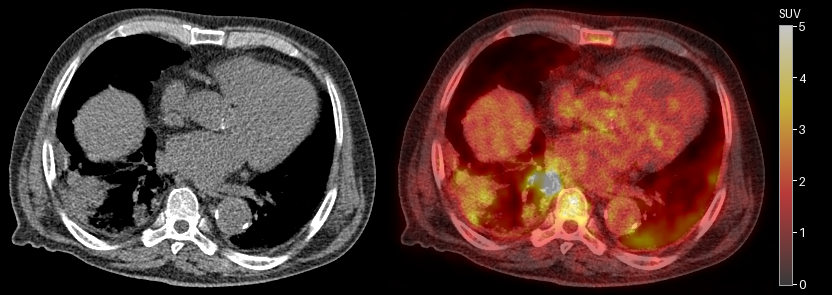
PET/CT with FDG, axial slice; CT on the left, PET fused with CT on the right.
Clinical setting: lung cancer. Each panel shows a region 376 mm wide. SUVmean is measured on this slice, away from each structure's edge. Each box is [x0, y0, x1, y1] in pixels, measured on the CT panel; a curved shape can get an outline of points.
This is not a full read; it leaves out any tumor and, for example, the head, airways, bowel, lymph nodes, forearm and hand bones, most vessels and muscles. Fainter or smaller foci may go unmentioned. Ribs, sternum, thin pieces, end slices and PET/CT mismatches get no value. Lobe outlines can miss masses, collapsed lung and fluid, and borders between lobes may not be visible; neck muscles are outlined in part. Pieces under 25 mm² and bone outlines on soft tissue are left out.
Lower chest and upper abdomen.
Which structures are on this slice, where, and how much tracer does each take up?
On this slice:
- Liver: [74, 90, 144, 158]; SUVmean 2.2
- Right middle lobe: [57, 36, 188, 135] and [146, 130, 153, 135]; SUVmean 0.6
- Left upper lobe: outline 323,94 327,94 330,100 334,143 327,183 318,204 302,190 266,173 284,164 312,135 322,116; SUVmean 1.3
- Myocardium: outline 285,76 299,77 313,87 317,99 316,116 304,138 284,158 268,167 252,166 249,156 260,156 274,150 294,132 306,112 306,96 297,87 283,86 269,93 248,115 235,110 235,104 260,85; SUVmean 1.5
- Left atrium: [171, 130, 247, 183]; SUVmean 2.0
- Right atrium: [160, 79, 188, 124]; SUVmean 2.1
- Left ventricle: [226, 87, 307, 155]; SUVmean 2.0
- Right ventricle: [209, 57, 288, 103]; SUVmean 1.7
- Aorta: [215, 197, 251, 233] and [189, 90, 222, 127]; SUVmean 2.2
- Left deep back muscles: [180, 244, 227, 270]; SUVmean 1.0
- Right deep back muscles: [124, 242, 170, 261]; SUVmean 1.0
- Sternum: [190, 28, 225, 44]
- Vertebrae (parts of two levels): outline 178,188 187,188 196,197 199,214 196,229 210,241 213,252 206,253 190,238 178,240 173,236 146,246 149,233 165,226 169,196 and [172, 242, 182, 252]; SUVmean 3.3
- Right ribs: [106, 27, 125, 38] and outline 74,62 76,62 76,66 71,74 70,81 63,90 56,107 51,109 58,85 and [43, 144, 54, 189] and [154, 215, 163, 226] and outline 63,217 67,217 72,224 84,233 96,237 98,241 117,247 95,249 86,246 71,232 and [142, 228, 153, 239]
- Left ribs: [289, 50, 297, 55] and [328, 79, 342, 144] and outline 332,190 334,190 334,198 327,216 316,232 306,240 314,217 and [199, 219, 207, 233] and [211, 240, 217, 249] and [225, 253, 285, 269]
Focal uptake in the lower chest or upper abdomen, right of the midline, next to the spine, at [139, 168, 172, 196]: peak above SUV 5, the top of the scale.